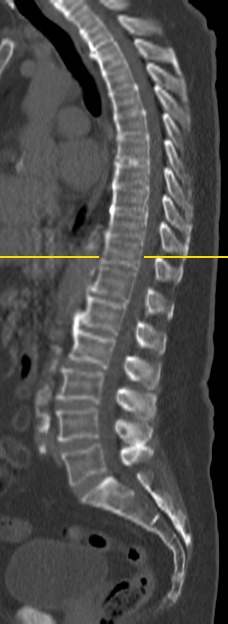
The yellow line on this side view shows where the following axial slice lies.
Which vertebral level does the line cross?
The slice is at T11.
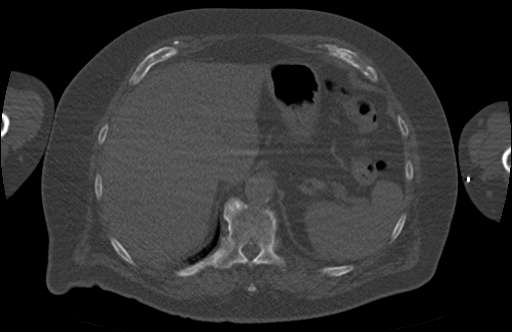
Axial CT, bone window.
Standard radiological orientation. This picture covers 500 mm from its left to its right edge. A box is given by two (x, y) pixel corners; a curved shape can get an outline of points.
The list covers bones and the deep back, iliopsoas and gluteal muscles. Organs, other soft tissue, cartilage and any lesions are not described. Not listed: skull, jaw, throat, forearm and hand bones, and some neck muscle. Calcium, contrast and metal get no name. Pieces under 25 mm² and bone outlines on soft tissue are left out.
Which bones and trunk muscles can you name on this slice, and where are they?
| Structure | Location |
|---|---|
| part of T10 | (248, 283)-(254, 291) |
| T11 vertebra | (215, 198)-(285, 269) |
| left 7th rib | (366, 67)-(376, 80) |
| left 8th rib | (398, 117)-(407, 136) |
| left 9th rib | (406, 163)-(411, 180) |
| left 10th rib | (389, 215)-(405, 242) |
| left 11th rib | (318, 266)-(351, 276) |
| right 7th rib | (129, 65)-(145, 83) |
| right 8th rib | (98, 124)-(106, 143) |
| right 9th rib | (95, 175)-(102, 200) |
| right 10th rib | (111, 238)-(134, 265) |
| right 11th rib | outline (224, 239) (227, 245) (226, 250) (213, 264) (204, 266) (196, 273) (182, 276) (178, 274) (181, 270) (188, 269) (209, 258) (219, 249) |
| left humerus | (502, 148)-(510, 170) |
| right humerus | (2, 114)-(9, 134) |
| left deep back muscles | (257, 267)-(317, 293) |
| right deep back muscles | (184, 269)-(245, 294) |